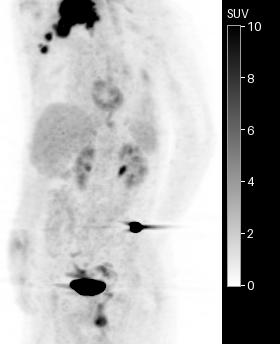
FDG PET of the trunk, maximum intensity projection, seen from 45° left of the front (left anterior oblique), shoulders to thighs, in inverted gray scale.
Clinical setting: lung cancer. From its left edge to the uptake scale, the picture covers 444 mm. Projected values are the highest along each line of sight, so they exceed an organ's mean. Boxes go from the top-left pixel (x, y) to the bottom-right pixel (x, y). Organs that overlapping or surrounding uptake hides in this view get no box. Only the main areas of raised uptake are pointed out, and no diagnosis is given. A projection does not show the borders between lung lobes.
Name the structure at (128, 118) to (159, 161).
Spleen, projected value about SUV 2.6.
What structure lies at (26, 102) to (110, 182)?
Liver, projected value about SUV 2.8.
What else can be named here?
Left kidney: (113, 139) to (151, 201); peak over SUV 10, where the scale ends
Right kidney: (66, 142) to (99, 201); peak SUV 7.0 in this picture
Heart: (65, 73) to (125, 122); peak SUV 5.8 in this picture
Urinary bladder: (63, 265) to (107, 299); peak over SUV 10, where the scale ends
An area of increased uptake lies at the levels from the lower neck down to the chest, right of the midline, covering (42, 0) to (102, 42); peak over SUV 10, where the scale ends. A focus of increased uptake lies in the chest, right of the midline, at (38, 44) to (50, 54); peak over SUV 10, where the scale ends.
Further areas of uptake project over the abdomen or pelvis at (92, 302) to (108, 327), (123, 220) to (157, 233), (95, 265) to (110, 276) and (103, 292) to (113, 297); highest among them: peak over SUV 10, where the scale ends.